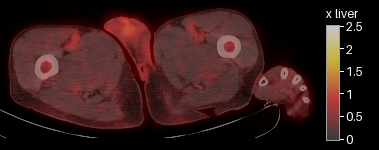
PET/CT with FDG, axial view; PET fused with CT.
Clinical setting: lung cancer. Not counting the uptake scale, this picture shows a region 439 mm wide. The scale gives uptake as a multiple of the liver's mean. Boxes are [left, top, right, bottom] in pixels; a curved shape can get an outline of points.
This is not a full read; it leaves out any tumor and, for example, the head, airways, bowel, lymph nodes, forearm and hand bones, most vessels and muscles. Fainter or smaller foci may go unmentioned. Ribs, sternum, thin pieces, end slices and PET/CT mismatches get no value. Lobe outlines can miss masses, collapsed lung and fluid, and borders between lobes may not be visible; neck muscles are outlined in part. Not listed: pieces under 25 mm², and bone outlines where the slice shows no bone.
Upper thighs.
Anatomy and uptake:
- Left gluteus maximus: [184, 69, 239, 106]; mean uptake 0.2 times the liver's
- Right gluteus maximus: [42, 91, 118, 119]; mean uptake 0.3 times the liver's
- Left femur: [217, 35, 240, 58]; mean uptake 0.5 times the liver's
- Right femur: [35, 54, 58, 79]; mean uptake 0.5 times the liver's